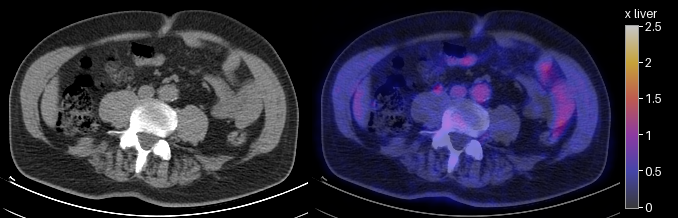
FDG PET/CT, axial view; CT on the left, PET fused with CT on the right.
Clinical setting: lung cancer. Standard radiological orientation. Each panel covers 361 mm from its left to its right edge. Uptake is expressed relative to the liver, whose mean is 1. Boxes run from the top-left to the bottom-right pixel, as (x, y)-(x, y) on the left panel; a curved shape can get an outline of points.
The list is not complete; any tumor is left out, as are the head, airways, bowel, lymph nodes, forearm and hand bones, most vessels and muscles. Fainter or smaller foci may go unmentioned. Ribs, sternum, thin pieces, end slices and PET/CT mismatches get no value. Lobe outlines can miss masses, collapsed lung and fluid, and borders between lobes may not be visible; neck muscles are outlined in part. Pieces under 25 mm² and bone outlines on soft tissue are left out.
Abdominal level.
On this slice:
- Liver: (41, 79)-(58, 125)
- Aorta: (157, 84)-(178, 101); about 0.9 x liver
- IVC: (138, 85)-(154, 98)
- Left paraspinal muscles: (146, 159)-(199, 187); about 0.4 x liver
- Right paraspinal muscles: (90, 145)-(133, 179); about 0.3 x liver
- Left psoas muscle: (179, 106)-(205, 142); about 0.3 x liver
- Right psoas muscle: (100, 91)-(136, 126); about 0.4 x liver
- Vertebrae (parts of two levels): outline (147, 101) (156, 101) (173, 111) (176, 118) (175, 126) (172, 128) (165, 110) (161, 107) (139, 109) (139, 105) and outline (135, 110) (139, 110) (142, 117) (163, 134) (147, 131) (135, 133) (139, 147) (148, 151) (137, 172) (136, 145) (129, 141) (121, 147) (120, 135) (109, 133) (127, 130) and (158, 140)-(169, 158) and (154, 147)-(162, 155)